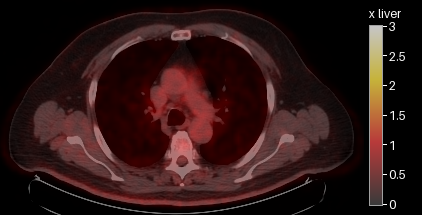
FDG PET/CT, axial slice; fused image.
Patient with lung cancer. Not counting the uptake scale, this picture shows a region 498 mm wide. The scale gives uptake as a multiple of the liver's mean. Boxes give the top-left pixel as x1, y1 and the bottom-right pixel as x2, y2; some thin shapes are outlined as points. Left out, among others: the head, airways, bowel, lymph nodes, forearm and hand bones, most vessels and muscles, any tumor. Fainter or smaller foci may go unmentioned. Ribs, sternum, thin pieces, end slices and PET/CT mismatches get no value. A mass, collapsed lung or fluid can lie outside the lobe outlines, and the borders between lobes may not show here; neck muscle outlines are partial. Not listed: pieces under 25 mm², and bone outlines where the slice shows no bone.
The slice passes through the chest.
| Structure | Location | Uptake |
|---|---|---|
| lower lobe of the left lung | x1=201 y1=140 x2=244 y2=163 | about 0.4 x liver |
| lower lobe of the right lung | outline 167,141 163,153 157,160 146,165 133,165 143,160 | - |
| upper lobe of the left lung | x1=187 y1=37 x2=266 y2=152 | about 0.3 x liver |
| upper lobe of the right lung | x1=95 y1=41 x2=176 y2=164 | about 0.3 x liver |
| aorta | x1=162 y1=69 x2=186 y2=94 and x1=188 y1=118 x2=212 y2=142 | about 0.8 x liver |
| pulmonary artery | x1=188 y1=87 x2=210 y2=117 | - |
| left paraspinal muscles | x1=186 y1=171 x2=209 y2=185 | about 0.4 x liver |
| right paraspinal muscles | x1=153 y1=171 x2=178 y2=185 | about 0.4 x liver |
| left scapula | outline 284,134 292,135 293,139 282,142 270,157 257,164 252,171 251,177 235,181 242,177 255,164 273,153 278,146 281,136 | - |
| right scapula | outline 71,136 79,137 85,150 93,158 103,163 116,176 123,180 113,179 109,170 101,163 93,160 80,144 70,143 67,138 | - |
| sternum | x1=171 y1=30 x2=190 y2=40 | - |
| vertebra | x1=166 y1=132 x2=199 y2=177 | - |
| right ribs | x1=111 y1=41 x2=134 y2=59 and x1=89 y1=82 x2=96 y2=105 and outline 96,128 109,149 113,160 107,156 98,142 95,134 and x1=165 y1=151 x2=169 y2=158 | - |
| left ribs | x1=225 y1=36 x2=251 y2=55 and x1=267 y1=84 x2=273 y2=111 and outline 262,135 263,138 254,155 242,165 235,167 234,166 245,156 and x1=194 y1=151 x2=198 y2=158 | - |